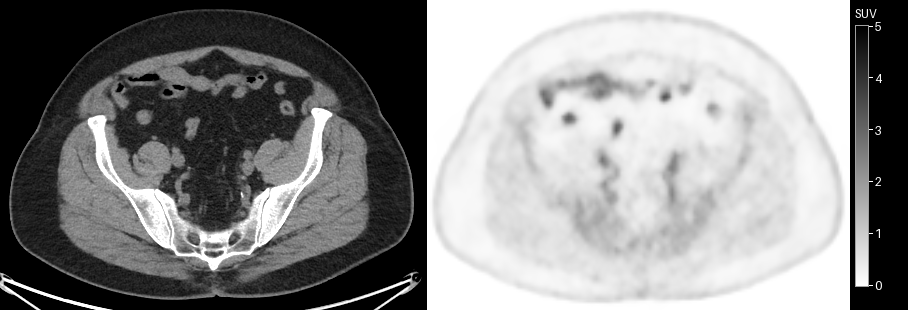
[18F]FDG PET/CT, transverse slice; CT on the left, PET in inverted gray scale on the right.
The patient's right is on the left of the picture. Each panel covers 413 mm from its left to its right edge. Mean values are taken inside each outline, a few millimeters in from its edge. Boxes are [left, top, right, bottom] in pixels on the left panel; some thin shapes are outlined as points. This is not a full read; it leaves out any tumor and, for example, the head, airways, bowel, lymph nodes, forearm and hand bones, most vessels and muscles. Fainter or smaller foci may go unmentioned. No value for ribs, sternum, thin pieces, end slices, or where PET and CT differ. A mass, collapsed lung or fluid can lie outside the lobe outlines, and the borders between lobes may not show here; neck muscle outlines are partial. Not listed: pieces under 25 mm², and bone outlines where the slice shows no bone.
Pelvic level.
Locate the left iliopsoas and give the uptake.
At [253, 115, 315, 184]; SUVmean about 0.6.
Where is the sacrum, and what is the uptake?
Outline 160,192 173,201 177,215 190,226 185,238 194,246 200,243 197,229 209,233 231,230 227,244 235,245 241,237 237,226 249,216 254,199 266,193 259,217 257,245 248,254 223,258 214,269 197,256 176,254 170,244 170,224 156,197; SUVmean about 1.3.
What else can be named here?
Right gluteus medius: outline 65,145 72,147 87,179 136,217 140,225 137,231 127,231 107,223 62,196 58,167; SUVmean about 0.6
Right iliopsoas: [107, 134, 169, 188]; SUVmean about 0.5
Left gluteus maximus: outline 353,207 362,208 365,219 359,231 348,239 268,271 257,269 261,257 271,249; SUVmean about 0.7
Right gluteus maximus: outline 62,205 74,208 105,229 164,251 175,264 176,272 155,274 95,254 67,230 60,213; SUVmean about 0.6
Left gluteus minimus: [306, 121, 339, 191]; SUVmean about 0.6
Right iliac vein: [171, 153, 184, 167]
Right gluteus minimus: outline 83,132 90,137 96,166 118,194 97,184 86,174 79,153; SUVmean about 0.7
Left deep back muscles: [229, 259, 240, 266]
Right ilium: outline 99,115 105,119 105,143 116,173 134,189 154,191 168,228 168,243 164,246 151,237 131,201 97,163 95,138 88,120; SUVmean about 1.3
Left ilium: outline 313,109 323,109 331,114 321,134 320,169 299,192 278,230 259,245 262,212 268,192 289,183 307,164 316,131; SUVmean about 1.3
Left iliac artery: [244, 150, 251, 158]
Left iliac vein: [242, 160, 253, 174]
Right deep back muscles: [187, 258, 203, 266]
Right iliac artery: [172, 147, 178, 153]
Left gluteus medius: outline 344,127 352,128 363,145 360,192 316,220 290,228 290,221 298,209 339,166 342,158 340,135; SUVmean about 0.6